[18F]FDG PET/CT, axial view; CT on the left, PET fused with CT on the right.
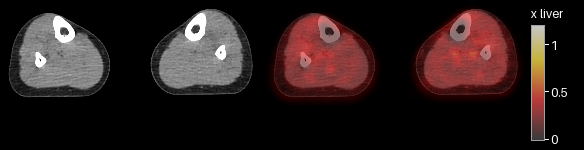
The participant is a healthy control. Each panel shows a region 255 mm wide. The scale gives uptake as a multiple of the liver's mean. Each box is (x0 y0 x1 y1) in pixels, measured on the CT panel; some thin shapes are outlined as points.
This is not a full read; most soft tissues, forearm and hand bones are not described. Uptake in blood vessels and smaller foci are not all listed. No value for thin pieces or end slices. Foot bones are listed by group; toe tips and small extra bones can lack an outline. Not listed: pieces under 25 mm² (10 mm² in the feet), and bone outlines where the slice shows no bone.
The slice passes through the lower legs.
The left fibula is at (215 45 225 59). Right fibula at (35 52 45 67). The left tibia is at (185 13 206 41), mean uptake 0.1 times the liver's. The right tibia is at (53 16 74 42), mean uptake 0.1 times the liver's.